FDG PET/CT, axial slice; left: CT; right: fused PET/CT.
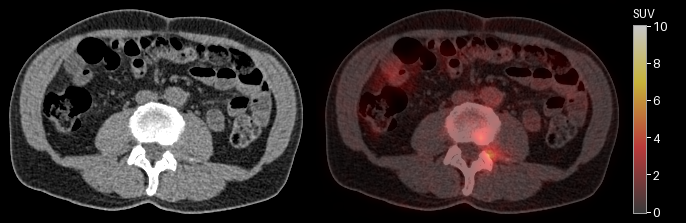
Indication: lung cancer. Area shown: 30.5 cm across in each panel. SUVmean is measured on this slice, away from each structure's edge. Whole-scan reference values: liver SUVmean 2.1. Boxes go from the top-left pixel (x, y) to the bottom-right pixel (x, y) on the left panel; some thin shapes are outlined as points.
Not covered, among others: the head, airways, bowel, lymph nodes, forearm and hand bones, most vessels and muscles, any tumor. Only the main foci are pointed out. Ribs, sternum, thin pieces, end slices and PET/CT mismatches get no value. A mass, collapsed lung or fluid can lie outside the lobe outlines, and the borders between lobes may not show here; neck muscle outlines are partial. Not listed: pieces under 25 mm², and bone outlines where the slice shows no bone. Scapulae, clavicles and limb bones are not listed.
The slice passes through the abdomen.
The aorta is at (164, 86) to (186, 105), SUVmean 1.7, below the liver. Inferior vena cava at (135, 89) to (157, 102). Left deep back muscles (161, 165) to (220, 199): SUVmean 0.6. The right deep back muscles are at (87, 162) to (143, 196), SUVmean 0.5. The left psoas is at (181, 114) to (211, 157), SUVmean 0.8. Right psoas, (97, 111) to (129, 151), SUVmean 0.6. Vertebrae (parts of two levels), (130, 103) to (183, 144) and (127, 145) to (144, 164) and (164, 151) to (177, 169) and outline (142, 154) (150, 168) (162, 159) (170, 166) (157, 174) (157, 187) (152, 195) (147, 193) (147, 173) (135, 164), SUVmean 1.5.
Focal uptake in the abdomen, left of the midline, next to the spine, at (169, 150) to (178, 159): peak SUV 5.1 in this picture. At the edge of a vertebra, degenerative change or muscle can take up FDG; infection, inflammation or a tumor can look the same.